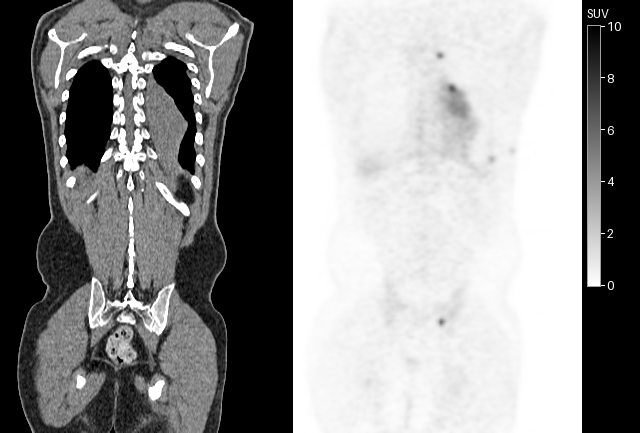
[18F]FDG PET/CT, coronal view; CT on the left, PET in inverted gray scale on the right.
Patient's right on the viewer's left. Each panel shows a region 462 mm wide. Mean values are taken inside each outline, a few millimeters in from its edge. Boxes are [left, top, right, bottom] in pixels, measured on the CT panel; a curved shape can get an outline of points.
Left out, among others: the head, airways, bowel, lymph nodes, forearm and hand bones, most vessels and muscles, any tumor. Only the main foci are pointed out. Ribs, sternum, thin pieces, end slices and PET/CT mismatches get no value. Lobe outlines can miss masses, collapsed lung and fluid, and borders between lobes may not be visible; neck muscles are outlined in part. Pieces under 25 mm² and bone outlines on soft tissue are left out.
The plane lies in the back part of the trunk.
Anatomy and uptake:
Liver: [74, 163, 84, 173]
Left lower lobe: outline 161,60 173,66 180,73 180,78 183,77 193,99 192,111 195,134 192,145 195,155 193,156 192,170 179,160 180,144 188,128 188,120 181,113 174,98 174,92 161,81 156,80 153,72 153,67 157,66; SUVmean 0.6
Right lower lobe: [64, 60, 112, 166]; SUVmean 0.5
Left upper lobe: outline 167,56 173,56 185,64 187,67 186,74 190,81 190,89 184,77 182,76 181,78 181,73 173,65 163,61 163,58
Left deep back muscles: [134, 178, 176, 297] and [135, 22, 158, 53] and [149, 169, 154, 175]; SUVmean 0.6
Right deep back muscles: [79, 165, 129, 297] and [109, 21, 131, 55]; SUVmean 0.6
Left gluteus maximus: [159, 307, 215, 432]; SUVmean 0.5
Right gluteus maximus: [38, 285, 96, 423]; SUVmean 0.5
Left gluteus medius: [170, 291, 184, 316]; SUVmean 0.5
Left ilium: [150, 283, 174, 333]; SUVmean 1.2
Left ischium: [148, 381, 163, 400]; SUVmean 0.9
Right ilium: [88, 277, 103, 327]; SUVmean 1.2
Right ischium: [76, 375, 84, 389]
Sacrum: outline 128,291 137,302 141,302 142,306 149,306 149,314 154,321 151,324 151,329 148,329 141,315 131,308 129,303 114,310 107,321 100,325 99,315 106,308 106,302 108,300 109,302 114,300 122,302 and [117, 311, 135, 321]; SUVmean 0.9 away from the focus
Left scapula: outline 233,24 237,24 234,35 216,46 212,52 210,60 212,81 207,96 206,88 210,81 210,52 207,48 192,42 188,36 196,39 202,45 209,45 210,47 212,45 213,47 219,44; SUVmean 0.8
Right scapula: outline 49,30 53,30 57,38 66,43 80,37 82,30 85,32 81,40 71,42 64,47 57,85 55,85 55,77 61,52 59,45 49,38; SUVmean 0.7
Vertebrae (parts of 15 levels): [132, 32, 135, 38] and [128, 43, 133, 51] and [109, 45, 116, 53] and [120, 52, 137, 65] and [142, 52, 149, 61] and [113, 64, 126, 72] and [129, 64, 142, 74] and [132, 77, 135, 87] and [118, 81, 121, 95] and [118, 97, 122, 111] and [133, 97, 140, 111] and [134, 114, 140, 126] and [120, 116, 123, 125] and [118, 129, 123, 143] and [134, 129, 141, 143] and [113, 144, 144, 170] and [119, 146, 121, 151] and [116, 171, 121, 179] and [139, 171, 143, 179] and [126, 176, 133, 190] and [128, 197, 132, 211] and [129, 217, 133, 235] and [128, 238, 133, 256] and [129, 257, 133, 273] and [126, 276, 133, 286]; SUVmean 1.2
Right ribs: [78, 47, 100, 57] and [102, 58, 112, 66] and [65, 69, 74, 80] and [112, 77, 117, 87] and [62, 92, 67, 100] and [113, 94, 118, 106] and [112, 111, 119, 123] and [60, 112, 64, 123] and [111, 127, 117, 138] and [59, 137, 63, 145] and [102, 148, 111, 160] and [60, 157, 65, 166] and [66, 178, 73, 186] and [86, 191, 96, 201]
Left ribs: outline 166,43 173,43 174,45 179,45 180,47 186,47 189,51 192,52 193,57 184,51 174,50 173,48 165,48 164,45 and [152, 52, 162, 59] and [189, 64, 197, 72] and [144, 64, 152, 72] and [192, 79, 199, 89] and [137, 79, 144, 89] and [194, 94, 200, 104] and [138, 94, 143, 106] and [139, 111, 144, 121] and [196, 114, 201, 123] and [141, 127, 147, 138] and [195, 133, 202, 143] and [147, 148, 155, 158] and [197, 156, 204, 166] and [192, 176, 200, 188] and outline 156,182 160,182 165,187 173,203 163,196 158,186 156,185 and [180, 204, 188, 215]
Increased uptake in the chest, left of the midline, next to the left lower lobe covers [150, 84, 174, 119] (peak SUV 6.5 in this picture). Focal uptake in the sacrum, at [147, 321, 149, 323]: peak SUV 5.4 in this picture.